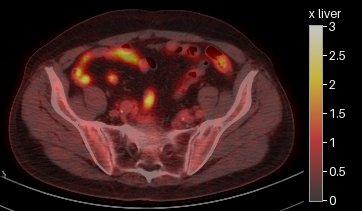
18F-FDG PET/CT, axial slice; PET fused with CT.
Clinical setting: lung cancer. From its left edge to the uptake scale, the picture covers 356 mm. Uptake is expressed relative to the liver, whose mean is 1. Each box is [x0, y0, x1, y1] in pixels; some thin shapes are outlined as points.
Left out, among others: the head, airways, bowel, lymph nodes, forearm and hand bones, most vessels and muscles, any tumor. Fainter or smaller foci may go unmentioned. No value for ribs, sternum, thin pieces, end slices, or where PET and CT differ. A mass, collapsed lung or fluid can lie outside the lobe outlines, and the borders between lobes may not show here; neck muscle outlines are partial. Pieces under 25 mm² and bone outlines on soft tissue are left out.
Pelvic level.
[{"structure": "left iliac artery", "location": "[195, 110, 200, 117]"}, {"structure": "right iliac artery", "location": "[120, 102, 128, 111]"}, {"structure": "left iliac vein", "location": "[183, 114, 193, 123]"}, {"structure": "right iliac vein", "location": "[109, 110, 118, 117]"}, {"structure": "left paraspinal muscles", "location": "[156, 177, 174, 185]"}, {"structure": "right paraspinal muscles", "location": "[120, 173, 144, 186]"}, {"structure": "left gluteus maximus", "location": "outline 260,139 265,142 265,151 255,162 206,181 191,182 195,176 220,160", "uptake": "about 0.3 x liver"}, {"structure": "right gluteus maximus", "location": "[43, 145, 104, 179]", "uptake": "about 0.4 x liver"}, {"structure": "left gluteus medius", "location": "outline 268,88 274,91 278,101 278,117 274,124 215,157 219,144 260,110", "uptake": "about 0.3 x liver"}, {"structure": "right gluteus medius", "location": "outline 29,90 34,91 38,106 53,122 81,141 84,152 76,152 31,133 22,110 24,96", "uptake": "about 0.4 x liver"}, {"structure": "left gluteus minimus", "location": "outline 256,78 262,78 266,83 258,108 238,127 228,131 230,125 249,108 252,83", "uptake": "about 0.3 x liver"}, {"structure": "right gluteus minimus", "location": "outline 42,77 45,78 51,104 72,126 72,130 55,120 42,106 38,93 38,81"}, {"structure": "left iliopsoas muscle", "location": "[197, 67, 248, 119]", "uptake": "about 0.3 x liver"}, {"structure": "right iliopsoas muscle", "location": "[64, 83, 106, 119]", "uptake": "about 0.5 x liver"}, {"structure": "left iliac bone", "location": "outline 253,70 256,73 251,82 248,109 221,133 205,162 195,172 188,174 191,145 199,133 198,128 203,122 220,118 229,111 246,77", "uptake": "about 0.6 x liver"}, {"structure": "right iliac bone", "location": "outline 46,67 52,69 60,82 70,109 83,120 99,123 100,132 112,157 110,174 96,164 78,129 54,109", "uptake": "about 0.7 x liver"}, {"structure": "sacrum", "location": "[100, 125, 198, 182]", "uptake": "about 0.5 x liver"}]
Further areas of uptake in the abdomen or pelvis: [117, 51, 135, 60] and [146, 96, 151, 103]; highest among them: up to 2.6 x liver.